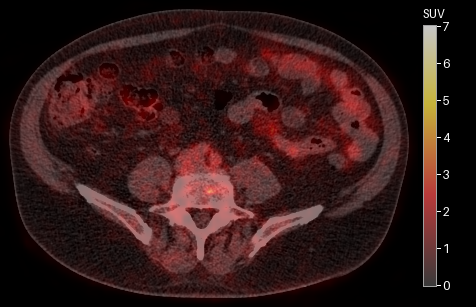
FDG PET/CT, axial view; PET fused with CT.
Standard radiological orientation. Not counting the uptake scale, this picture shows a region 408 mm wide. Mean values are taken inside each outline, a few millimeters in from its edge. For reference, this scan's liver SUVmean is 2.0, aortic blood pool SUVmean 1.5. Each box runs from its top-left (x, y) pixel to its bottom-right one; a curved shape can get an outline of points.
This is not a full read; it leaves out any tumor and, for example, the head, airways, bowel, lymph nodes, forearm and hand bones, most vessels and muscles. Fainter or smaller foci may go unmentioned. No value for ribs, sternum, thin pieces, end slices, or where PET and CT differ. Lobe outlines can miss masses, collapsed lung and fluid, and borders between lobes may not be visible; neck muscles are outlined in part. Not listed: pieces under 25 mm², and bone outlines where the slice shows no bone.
Level of the iliac crests.
| Structure | Location | Uptake |
|---|---|---|
| left common iliac artery | (210, 152) to (221, 165) | - |
| right common iliac artery | (194, 143) to (209, 154) | - |
| left common iliac vein | (193, 154) to (204, 166) | - |
| right common iliac vein | (174, 151) to (193, 171) | mean SUV 1.8, similar to the liver |
| left paraspinal muscles | (208, 232) to (245, 273) | mean SUV 0.9 |
| right paraspinal muscles | (156, 228) to (195, 270) | mean SUV 1.0 |
| right gluteus medius | (94, 207) to (119, 223) | - |
| left psoas muscle | (233, 160) to (276, 202) | mean SUV 0.9 |
| right psoas muscle | (128, 157) to (170, 199) | mean SUV 0.9 |
| left iliac bone | outline (317, 204) (322, 206) (318, 216) (283, 228) (250, 256) (254, 248) (251, 238) (266, 221) | mean SUV 1.0 |
| right iliac bone | outline (77, 183) (133, 209) (152, 229) (150, 245) (137, 239) (115, 214) (88, 202) (77, 190) | mean SUV 1.0 |
| vertebra | outline (191, 174) (218, 174) (229, 178) (233, 202) (252, 212) (252, 217) (230, 219) (211, 231) (202, 243) (201, 259) (197, 257) (197, 240) (192, 230) (150, 210) (167, 203) (173, 197) (176, 181) | mean SUV 1.6 |